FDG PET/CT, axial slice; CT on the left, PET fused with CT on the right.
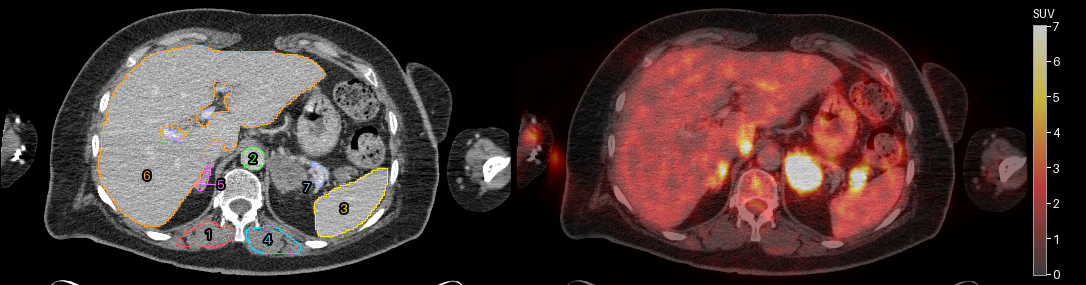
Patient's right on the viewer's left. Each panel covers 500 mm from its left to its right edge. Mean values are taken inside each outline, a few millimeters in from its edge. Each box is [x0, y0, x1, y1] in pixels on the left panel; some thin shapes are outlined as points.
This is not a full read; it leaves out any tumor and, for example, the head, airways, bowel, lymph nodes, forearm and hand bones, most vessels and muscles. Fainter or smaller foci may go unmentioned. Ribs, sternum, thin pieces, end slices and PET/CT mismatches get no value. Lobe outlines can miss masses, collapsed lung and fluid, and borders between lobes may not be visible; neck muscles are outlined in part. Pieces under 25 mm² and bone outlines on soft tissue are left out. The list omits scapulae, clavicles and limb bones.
The slice passes through the abdomen.
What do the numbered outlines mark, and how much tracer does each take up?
1: right deep back muscles, SUVmean 0.7
2: aorta, SUVmean 1.3
3: spleen, SUVmean 2.4
4: left deep back muscles, SUVmean 0.7
5: right adrenal gland, no mean, as the focus overlaps it
6: liver, SUVmean 2.0 outside the focus
7: portal and splenic vein
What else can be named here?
Pancreas: [338, 170, 348, 178]
Stomach: [297, 87, 340, 156]; SUVmean 2.7; within 1 cm of its outline or inside it: peak SUV 4.2 in this picture
Inferior vena cava: [204, 141, 223, 161]
Vertebrae (parts of two levels): [218, 168, 260, 216] and [226, 216, 254, 240]; SUVmean 2.6
Right ribs: [127, 57, 134, 66] and [100, 93, 108, 110] and [92, 136, 97, 155] and [98, 187, 114, 209] and [213, 199, 218, 207] and [147, 231, 168, 238]
Left ribs: [365, 68, 376, 86] and [389, 113, 396, 132] and [391, 161, 397, 183] and [360, 210, 382, 229] and [306, 241, 325, 247]
A focus of increased uptake lies at the edge of the liver, at [222, 131, 236, 154]; peak above SUV 7, the top of the scale. There is a focus of increased uptake at the edge of the right adrenal gland (peak above SUV 7, the top of the scale), at [202, 162, 211, 178].
Further areas of uptake in the abdomen or pelvis: [269, 152, 305, 193] and [333, 164, 352, 193]; brightest of these: peak above SUV 7, the top of the scale.